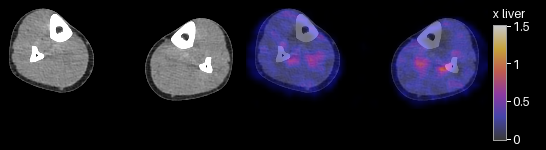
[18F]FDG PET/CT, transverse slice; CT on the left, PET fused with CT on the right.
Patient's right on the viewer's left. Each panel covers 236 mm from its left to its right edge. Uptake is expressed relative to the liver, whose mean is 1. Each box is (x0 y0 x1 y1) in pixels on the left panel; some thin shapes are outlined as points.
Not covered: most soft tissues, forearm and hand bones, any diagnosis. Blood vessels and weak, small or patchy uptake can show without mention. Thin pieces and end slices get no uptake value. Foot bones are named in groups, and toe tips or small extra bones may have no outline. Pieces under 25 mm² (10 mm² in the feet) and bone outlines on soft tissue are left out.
The slice passes through the lower legs.
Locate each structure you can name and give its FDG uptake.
| Structure | Location | Uptake |
|---|---|---|
| left fibula | (199 57 212 72) | - |
| right fibula | (30 46 43 62) | - |
| left tibia | (171 22 195 49) | about 0.1 x liver |
| right tibia | (49 14 71 42) | about 0.2 x liver |